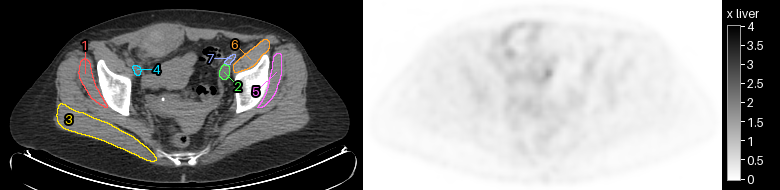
18F-FDG PET/CT, axial slice; CT on the left, PET in inverted gray scale on the right.
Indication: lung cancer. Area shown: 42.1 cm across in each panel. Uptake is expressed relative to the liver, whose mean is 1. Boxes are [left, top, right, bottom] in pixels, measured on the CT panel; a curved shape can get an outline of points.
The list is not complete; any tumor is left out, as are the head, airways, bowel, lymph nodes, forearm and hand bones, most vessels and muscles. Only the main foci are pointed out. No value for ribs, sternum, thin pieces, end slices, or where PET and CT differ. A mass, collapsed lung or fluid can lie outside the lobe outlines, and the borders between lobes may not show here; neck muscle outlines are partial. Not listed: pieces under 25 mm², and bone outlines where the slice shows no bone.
Pelvis.
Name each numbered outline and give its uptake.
1: right gluteus minimus, mean uptake 0.3 times the liver's
2: left external iliac vein
3: right gluteus maximus, mean uptake 0.3 times the liver's
4: right external iliac vein
5: left gluteus minimus, mean uptake 0.2 times the liver's
6: left iliopsoas, mean uptake 0.2 times the liver's
7: left external iliac artery
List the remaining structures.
Right external iliac artery: [126, 58, 133, 66]
Left gluteus maximus: outline 300,100 306,113 306,119 300,126 259,139 227,157 214,157 217,146 230,135 253,121; mean uptake 0.2 times the liver's
Left gluteus medius: [265, 51, 303, 109]; mean uptake 0.2 times the liver's
Right gluteus medius: [58, 60, 89, 111]; mean uptake 0.3 times the liver's
Right iliopsoas: [94, 45, 130, 77]; mean uptake 0.3 times the liver's
Left ilium and acetabulum: [235, 55, 269, 112]; mean uptake 0.4 times the liver's
Right ilium: [97, 60, 130, 115]; mean uptake 0.6 times the liver's
Sacrum: [157, 149, 208, 164]